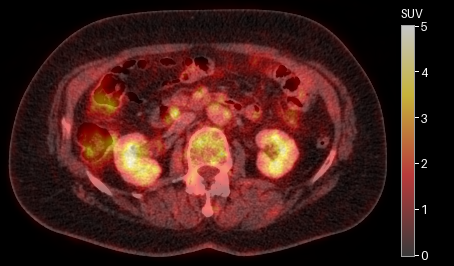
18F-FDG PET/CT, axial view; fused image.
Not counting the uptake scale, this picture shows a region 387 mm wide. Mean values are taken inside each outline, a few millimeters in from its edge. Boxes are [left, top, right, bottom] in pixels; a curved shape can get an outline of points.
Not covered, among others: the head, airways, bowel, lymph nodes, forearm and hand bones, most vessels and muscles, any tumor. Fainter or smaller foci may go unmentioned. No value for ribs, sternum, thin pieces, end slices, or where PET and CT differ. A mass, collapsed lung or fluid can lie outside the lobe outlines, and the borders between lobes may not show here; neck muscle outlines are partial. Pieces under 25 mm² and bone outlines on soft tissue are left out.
Abdominal level.
| Structure | Location | Uptake |
|---|---|---|
| left kidney | [256, 129, 298, 177] | mean SUV 3.0 |
| right kidney | [114, 133, 161, 185] | mean SUV 3.2 |
| pancreas | [171, 95, 193, 106] | - |
| aorta | [206, 104, 228, 123] | mean SUV 2.0 |
| IVC | [171, 112, 195, 131] | mean SUV 1.4 |
| left paraspinal muscles | [216, 187, 278, 228] | mean SUV 1.0 |
| right paraspinal muscles | [142, 189, 199, 225] | mean SUV 1.1 |
| left psoas muscle | [234, 142, 244, 174] | - |
| right psoas muscle | [171, 142, 182, 174] | - |
| vertebrae (parts of two levels) | [173, 127, 230, 195] and [194, 182, 202, 192] and [213, 182, 221, 194] and [202, 193, 212, 215] | mean SUV 2.8 |
| right ribs | [62, 119, 68, 131] and [86, 170, 110, 194] | - |
| left rib | [314, 150, 335, 180] | - |